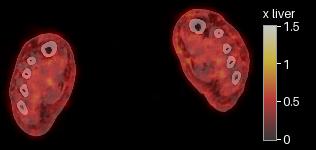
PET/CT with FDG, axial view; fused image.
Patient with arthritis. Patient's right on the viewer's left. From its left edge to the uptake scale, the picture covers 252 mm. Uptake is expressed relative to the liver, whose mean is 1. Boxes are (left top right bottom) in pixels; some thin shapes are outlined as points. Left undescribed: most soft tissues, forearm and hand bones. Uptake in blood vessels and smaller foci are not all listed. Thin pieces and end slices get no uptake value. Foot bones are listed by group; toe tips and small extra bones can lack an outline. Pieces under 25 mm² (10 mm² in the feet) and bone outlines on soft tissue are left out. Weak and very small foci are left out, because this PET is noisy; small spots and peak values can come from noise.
Ankle or foot level.
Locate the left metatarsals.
At (189 18 205 34) and (223 42 234 67) and (232 70 240 84) and (214 28 223 37).
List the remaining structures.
Right metatarsals: (20 56 34 97) and (40 39 56 57) and (17 99 27 115)